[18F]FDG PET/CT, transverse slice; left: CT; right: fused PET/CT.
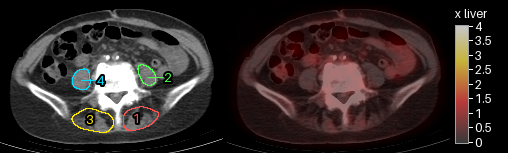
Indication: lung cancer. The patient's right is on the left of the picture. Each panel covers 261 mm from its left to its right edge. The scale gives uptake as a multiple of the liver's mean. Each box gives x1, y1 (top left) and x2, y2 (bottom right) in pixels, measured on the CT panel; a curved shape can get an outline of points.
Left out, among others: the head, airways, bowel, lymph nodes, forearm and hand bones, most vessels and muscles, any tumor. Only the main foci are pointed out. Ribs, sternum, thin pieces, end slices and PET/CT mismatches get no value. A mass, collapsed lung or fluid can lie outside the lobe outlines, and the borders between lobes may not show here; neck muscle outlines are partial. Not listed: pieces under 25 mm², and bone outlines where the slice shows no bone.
Lower abdomen, at the iliac crests.
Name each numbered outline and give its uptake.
1: left deep back muscles, mean uptake 0.3 times the liver's
2: left psoas, mean uptake 0.2 times the liver's
3: right deep back muscles, mean uptake 0.3 times the liver's
4: right psoas, mean uptake 0.3 times the liver's
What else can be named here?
Left common iliac artery: x1=111 y1=53 x2=117 y2=59
Right common iliac artery: x1=103 y1=55 x2=108 y2=59
Left ilium: outline 193,79 196,79 193,86 171,106 168,106 169,94
Right ilium: outline 28,83 62,101 66,107 66,113 61,115 48,102 33,93 28,87
Vertebrae (parts of two levels): x1=85 y1=68 x2=149 y2=114 and x1=102 y1=105 x2=107 y2=109 and x1=116 y1=115 x2=119 y2=122